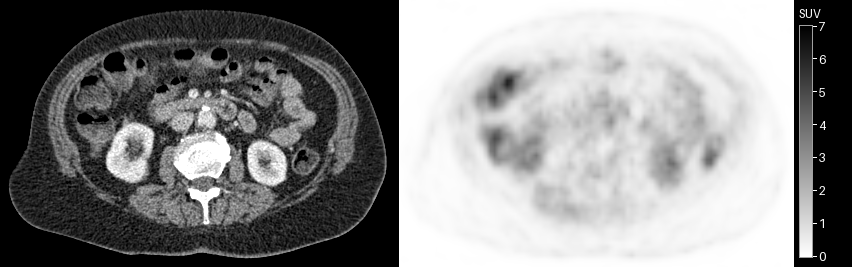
[18F]FDG PET/CT, axial view; left: CT; right: PET, darker meaning more uptake.
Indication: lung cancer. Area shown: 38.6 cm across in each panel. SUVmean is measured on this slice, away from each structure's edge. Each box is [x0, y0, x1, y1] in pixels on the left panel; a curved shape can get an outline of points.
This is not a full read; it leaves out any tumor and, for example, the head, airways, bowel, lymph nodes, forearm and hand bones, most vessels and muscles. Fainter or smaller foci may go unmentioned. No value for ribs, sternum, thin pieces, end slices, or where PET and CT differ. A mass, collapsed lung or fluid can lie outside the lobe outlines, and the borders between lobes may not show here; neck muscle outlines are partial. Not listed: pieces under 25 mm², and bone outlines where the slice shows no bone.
The slice passes through the abdomen.
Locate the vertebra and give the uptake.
At [176, 144, 225, 178] and outline 211,189 218,189 218,194 208,200 208,222 205,223 203,222 202,203 191,197 191,190 207,192; SUVmean 1.2.
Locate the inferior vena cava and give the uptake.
At [171, 112, 193, 131]; SUVmean 1.8.
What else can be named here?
Right deep back muscles: [136, 198, 201, 225]; SUVmean 1.6
Right kidney: [106, 123, 153, 182]; SUVmean 2.4
Left deep back muscles: [211, 193, 267, 225]; SUVmean 0.9
Left kidney: [248, 141, 285, 185]; SUVmean 2.6
Left psoas: [229, 150, 242, 180]; SUVmean 0.7
Right psoas: [159, 147, 175, 185]; SUVmean 1.1
Aorta: [197, 107, 215, 128]; SUVmean 2.1
Further areas of uptake in the abdomen or pelvis: [100, 75, 115, 91], [89, 86, 98, 104] and [91, 132, 101, 150]; brightest of these: peak SUV 6.0 in this picture.